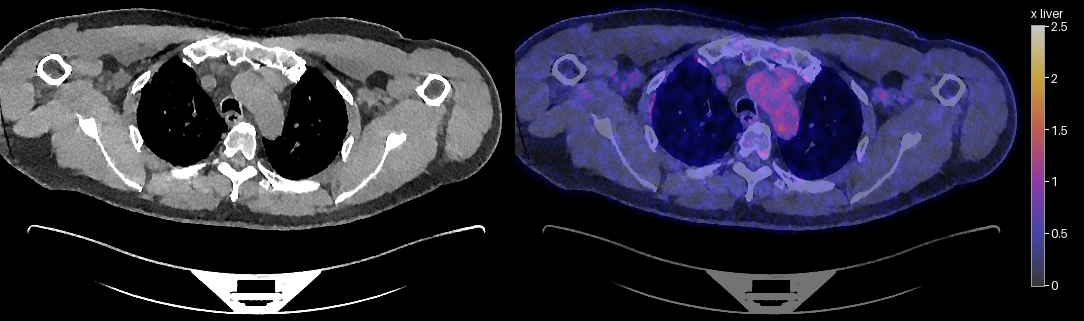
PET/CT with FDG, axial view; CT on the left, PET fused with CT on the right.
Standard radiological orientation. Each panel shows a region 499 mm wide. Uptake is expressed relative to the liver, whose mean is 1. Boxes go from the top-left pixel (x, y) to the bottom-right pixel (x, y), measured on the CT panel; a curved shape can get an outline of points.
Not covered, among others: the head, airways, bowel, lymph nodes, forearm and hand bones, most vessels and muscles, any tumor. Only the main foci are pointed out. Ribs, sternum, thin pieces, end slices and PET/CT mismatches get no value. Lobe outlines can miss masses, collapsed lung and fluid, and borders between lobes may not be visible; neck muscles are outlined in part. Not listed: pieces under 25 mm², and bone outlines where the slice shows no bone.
Chest.
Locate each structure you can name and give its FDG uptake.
| Structure | Location | Uptake |
|---|---|---|
| left upper lobe | (264, 67) to (347, 179) | mean uptake 0.2 times the liver's |
| right upper lobe | (136, 56) to (226, 166) | mean uptake 0.3 times the liver's |
| aorta | (232, 74) to (283, 138) | mean uptake 0.9 times the liver's |
| left deep back muscles | (241, 180) to (273, 204) | mean uptake 0.4 times the liver's |
| right deep back muscles | (197, 172) to (230, 198) | mean uptake 0.4 times the liver's |
| left humerus | (418, 74) to (450, 104) | mean uptake 0.3 times the liver's |
| right humerus | (37, 53) to (71, 84) | mean uptake 0.3 times the liver's |
| left scapula | outline (393, 133) (404, 133) (400, 146) (387, 154) (378, 172) (361, 189) (338, 202) (341, 194) (354, 191) (378, 169) (388, 136) | - |
| right scapula | outline (80, 119) (94, 120) (100, 144) (112, 166) (126, 179) (137, 183) (140, 189) (127, 184) (110, 167) (101, 148) (81, 130) | - |
| sternum | (218, 37) to (273, 67) | - |
| vertebrae (parts of two levels) | (224, 125) to (255, 159) and (222, 163) to (229, 169) and outline (218, 167) (228, 168) (235, 173) (255, 171) (254, 175) (245, 178) (238, 185) (234, 201) (230, 199) (233, 190) (232, 180) (219, 172) and (242, 167) to (254, 172) and (258, 179) to (269, 189) | mean uptake 0.6 times the liver's |
| right ribs | (180, 40) to (209, 67) and (132, 74) to (148, 94) and (130, 126) to (143, 151) and outline (218, 157) (218, 161) (204, 167) (199, 176) (173, 177) (165, 171) (167, 169) (185, 169) (189, 166) (197, 167) | - |
| left ribs | (273, 48) to (307, 82) and (337, 83) to (353, 105) and (341, 138) to (351, 161) and outline (257, 161) (283, 179) (317, 182) (317, 185) (315, 189) (300, 192) (275, 188) (258, 168) | - |